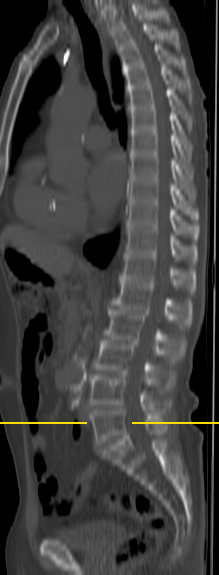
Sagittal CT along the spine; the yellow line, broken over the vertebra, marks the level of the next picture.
The line crosses the L5 vertebral body.
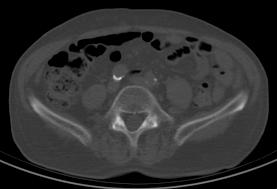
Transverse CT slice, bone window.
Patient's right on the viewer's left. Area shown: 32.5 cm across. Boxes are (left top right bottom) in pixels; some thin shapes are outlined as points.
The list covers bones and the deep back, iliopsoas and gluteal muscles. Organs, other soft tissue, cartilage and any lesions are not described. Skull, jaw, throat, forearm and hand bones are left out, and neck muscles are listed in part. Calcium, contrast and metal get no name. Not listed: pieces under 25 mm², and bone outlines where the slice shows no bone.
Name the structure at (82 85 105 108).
Right psoas.
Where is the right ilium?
Outline 31,97 55,114 83,127 89,133 90,141 84,144 76,136 43,118 33,109.
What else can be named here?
Left deep back muscles: (140 133 173 162)
L5 vertebra: (104 86 172 148)
Right gluteus medius: (47 123 72 140)
Left iliopsoas: (195 113 203 116)
Left ilium: outline 241,93 245,93 247,98 240,110 194,131 179,145 177,143 175,135 183,124 217,112
Left psoas: (166 79 190 108)
Right deep back muscles: (91 130 128 161)
Left gluteus medius: (190 117 231 140)